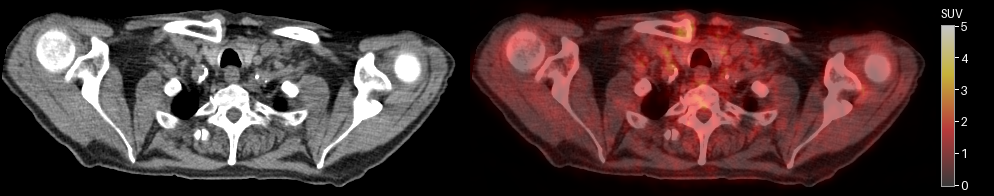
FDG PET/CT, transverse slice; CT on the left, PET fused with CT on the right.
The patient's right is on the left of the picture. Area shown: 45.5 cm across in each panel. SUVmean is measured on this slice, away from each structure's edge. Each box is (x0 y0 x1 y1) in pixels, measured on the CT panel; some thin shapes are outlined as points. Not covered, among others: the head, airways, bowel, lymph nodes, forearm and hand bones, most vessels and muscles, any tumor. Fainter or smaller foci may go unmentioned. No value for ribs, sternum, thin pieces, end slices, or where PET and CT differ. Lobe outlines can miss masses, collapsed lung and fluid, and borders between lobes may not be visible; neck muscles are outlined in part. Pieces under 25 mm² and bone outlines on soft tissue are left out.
Level of the thoracic inlet.
The left upper lobe is at (277 102 282 108). The right upper lobe is at (174 92 196 116). Left thyroid lobe (230 42 256 66): SUVmean 1.6. Right thyroid lobe, (202 43 229 64), SUVmean 1.6. Left deep back muscles, (240 128 271 158), SUVmean 0.9. Right deep back muscles (197 128 228 158): SUVmean 1.0. Left clavicle, (272 27 317 42), SUVmean 0.9. Right clavicle (165 19 220 42): SUVmean 1.6. Left humerus (390 50 422 86): SUVmean 1.0. Right humerus (35 28 76 73): SUVmean 1.0. Left scapula outline 367,52 373,53 373,65 388,77 392,90 375,94 381,109 331,147 319,167 325,149 352,124 354,102 359,94 354,80 356,67: SUVmean 1.1. The right scapula is at outline 92,36 98,37 107,47 108,66 99,82 98,104 128,142 133,161 117,131 81,94 80,82 64,81 75,59 92,49, SUVmean 1.2. The vertebrae (parts of three levels) are at (215 85 248 105) and outline 246,103 267,124 252,122 240,131 234,162 229,164 231,139 228,132 208,119 221,106 230,106 225,111 225,118 236,123 243,115 237,106 and (203 129 208 139), SUVmean 1.5. Right ribs: (164 80 180 95) and (195 96 216 115) and (157 111 177 127) and (193 130 200 138). Left ribs: (281 82 297 96) and outline 254,102 277,112 305,111 305,116 297,124 284,124 283,117 276,113 266,114 255,110.